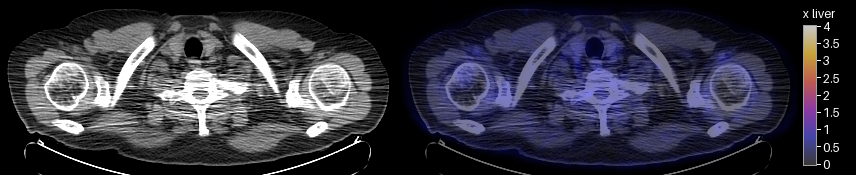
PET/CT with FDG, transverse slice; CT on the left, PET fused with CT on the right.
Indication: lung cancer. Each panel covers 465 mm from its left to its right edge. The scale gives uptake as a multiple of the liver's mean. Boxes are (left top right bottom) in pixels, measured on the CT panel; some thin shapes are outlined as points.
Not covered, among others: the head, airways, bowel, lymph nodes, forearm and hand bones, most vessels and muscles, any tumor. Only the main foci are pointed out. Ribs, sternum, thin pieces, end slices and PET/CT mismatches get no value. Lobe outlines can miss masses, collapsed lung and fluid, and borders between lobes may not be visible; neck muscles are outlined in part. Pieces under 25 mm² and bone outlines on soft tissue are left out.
The slice passes through the thoracic inlet.
The left lobe of the thyroid is at (204 39 214 55). Right lobe of the thyroid: (169 39 181 55). Left paraspinal muscles, (208 101 229 128), about 0.5 x liver. Right paraspinal muscles (171 103 194 128): about 0.3 x liver. Left clavicle, outline 238,35 246,39 262,56 277,91 256,64 236,45 235,38, about 0.2 x liver. Right clavicle outline 147,39 153,42 152,47 133,69 114,104 108,107 123,67 133,52: about 0.3 x liver. Left humerus (308 64 350 110): about 0.2 x liver. Right humerus (45 63 88 109): about 0.3 x liver. The left scapula is at (285 81 317 109) and (307 122 327 136), about 0.5 x liver. The right scapula is at (82 78 110 108) and (55 120 82 133), about 0.5 x liver. Vertebrae (parts of two levels) at (186 71 210 79) and outline 209,80 217,90 222,90 227,95 208,104 204,111 207,134 201,135 195,107 184,99 170,100 169,94 171,91 183,90 187,83 201,85. Right rib at (158 87 177 98). The left rib is at (213 79 247 93).